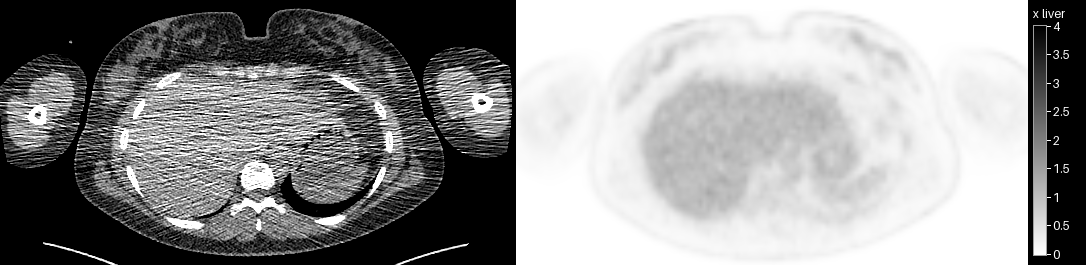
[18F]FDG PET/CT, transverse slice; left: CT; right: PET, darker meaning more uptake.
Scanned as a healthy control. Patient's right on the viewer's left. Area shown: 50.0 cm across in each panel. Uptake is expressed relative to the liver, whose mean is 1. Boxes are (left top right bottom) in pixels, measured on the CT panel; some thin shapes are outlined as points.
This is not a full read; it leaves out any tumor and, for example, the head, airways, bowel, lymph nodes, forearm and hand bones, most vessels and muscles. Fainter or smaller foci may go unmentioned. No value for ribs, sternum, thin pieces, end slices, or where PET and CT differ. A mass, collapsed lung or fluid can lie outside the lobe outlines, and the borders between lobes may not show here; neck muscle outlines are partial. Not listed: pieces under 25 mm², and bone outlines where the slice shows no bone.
Lower chest and upper abdomen.
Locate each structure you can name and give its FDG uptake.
Outlined structures:
- Liver: (129 76 314 215); mean uptake on this slice 1.1 times the whole liver's mean
- Left lower lobe: outline 290,174 292,186 300,197 316,204 346,201 372,184 360,200 334,215 308,215 296,210 282,193 281,185
- Spleen: (299 165 366 201); mean uptake 0.8 times the liver's
- Stomach: (292 121 358 184); mean uptake 0.8 times the liver's
- Aorta: (272 156 289 175); mean uptake 0.8 times the liver's
- Left deep back muscles: (263 210 307 236); mean uptake 0.3 times the liver's
- Right deep back muscles: (212 210 254 236); mean uptake 0.2 times the liver's
- Left humerus: (471 93 492 112); mean uptake 0.2 times the liver's
- Right humerus: (27 105 46 125); mean uptake 0.3 times the liver's
- Sternum: (249 72 259 77)
- Vertebrae (parts of two levels): (241 162 273 190) and (232 199 283 215) and (257 220 260 229)
- Right ribs: (157 73 179 87) and (134 102 143 118) and (121 131 126 148) and (127 168 142 195) and (169 219 202 227)
- Left ribs: (332 76 357 90) and (375 103 385 118) and (386 133 391 152) and (369 168 384 195) and (315 216 344 224)